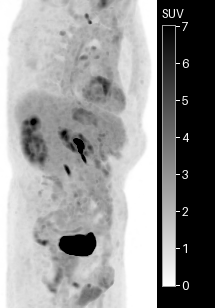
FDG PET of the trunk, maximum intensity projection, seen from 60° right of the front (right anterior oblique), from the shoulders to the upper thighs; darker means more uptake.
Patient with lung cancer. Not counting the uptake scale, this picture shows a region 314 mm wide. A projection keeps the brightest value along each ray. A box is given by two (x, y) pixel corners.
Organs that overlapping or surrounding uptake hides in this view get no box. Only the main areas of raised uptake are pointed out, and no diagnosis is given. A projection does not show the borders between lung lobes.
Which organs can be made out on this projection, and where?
Heart (68, 68)-(129, 118): SUV up to 6.1 here. The liver is at (16, 94)-(130, 176), around SUV 2.7 as projected. Right kidney, (19, 114)-(51, 167), peak above the display maximum of SUV 7. Left kidney, (56, 127)-(98, 160), peak above the display maximum of SUV 7. Bladder (56, 231)-(99, 257): peak above the display maximum of SUV 7.
A focus of increased uptake lies at the level of the lower neck or upper chest, 11 cm left of the midline, at (98, 0)-(108, 8); SUV up to 5.3 here.
Further areas of uptake project over the abdomen or pelvis at (37, 238)-(48, 245) and (63, 164)-(71, 176); brightest of these: peak above the display maximum of SUV 7.